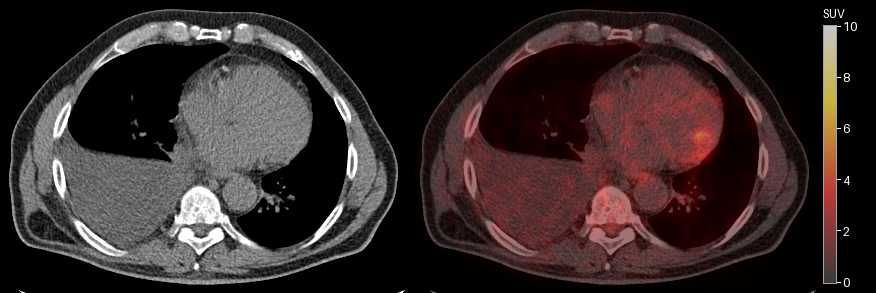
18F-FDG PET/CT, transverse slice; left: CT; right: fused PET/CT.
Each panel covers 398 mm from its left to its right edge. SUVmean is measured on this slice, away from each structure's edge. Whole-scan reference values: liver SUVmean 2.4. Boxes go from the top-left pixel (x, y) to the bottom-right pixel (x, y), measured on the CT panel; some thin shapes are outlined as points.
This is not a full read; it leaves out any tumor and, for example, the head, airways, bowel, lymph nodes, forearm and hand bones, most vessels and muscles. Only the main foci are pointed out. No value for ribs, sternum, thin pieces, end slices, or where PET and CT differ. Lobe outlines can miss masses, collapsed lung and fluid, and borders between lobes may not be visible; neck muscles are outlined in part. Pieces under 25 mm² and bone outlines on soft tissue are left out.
Chest.
Left upper lobe, outline (287, 59) (306, 70) (335, 105) (343, 121) (346, 149) (334, 147) (299, 157) (313, 137) (314, 104) (304, 73) (291, 66), SUVmean 0.4, well below the liver. Myocardium, outline (277, 87) (295, 88) (307, 99) (312, 110) (312, 129) (306, 146) (293, 160) (270, 164) (265, 156) (284, 153) (301, 135) (304, 124) (301, 105) (295, 98) (285, 97) (266, 109) (239, 110), SUVmean 2.3, similar to the liver. Left atrium (199, 127) to (264, 169): SUVmean 1.5, below the liver. The right atrium is at (177, 75) to (230, 137), SUVmean 1.4, below the liver. Left ventricle (236, 98) to (303, 155): SUVmean 2.0, below the liver. The right ventricle is at (216, 64) to (290, 110), SUVmean 1.4, below the liver. The aorta is at (222, 176) to (256, 211), SUVmean 1.3, below the liver. Left deep back muscles (205, 244) to (258, 269): SUVmean 1.0. Right deep back muscles (147, 244) to (193, 267): SUVmean 0.8. Sternum at (195, 28) to (225, 39). The vertebrae (parts of two levels) are at (179, 187) to (223, 224) and (182, 228) to (192, 234) and (211, 228) to (221, 232) and (179, 233) to (223, 252), SUVmean 2.1. Right ribs: (96, 44) to (123, 66) and (54, 104) to (69, 138) and (54, 161) to (64, 198) and (169, 217) to (180, 235) and outline (76, 221) (84, 225) (97, 238) (124, 254) (113, 255) (100, 251) (83, 237). Left ribs: (288, 51) to (313, 74) and (334, 96) to (350, 121) and (347, 145) to (356, 178) and outline (339, 205) (341, 205) (340, 214) (336, 216) (335, 220) (330, 224) (326, 231) (312, 243) (307, 244) (306, 246) (302, 246) (306, 245) (316, 235) (317, 230) (327, 220) (328, 216) (333, 212) (334, 208) (338, 207) and (221, 216) to (254, 246).